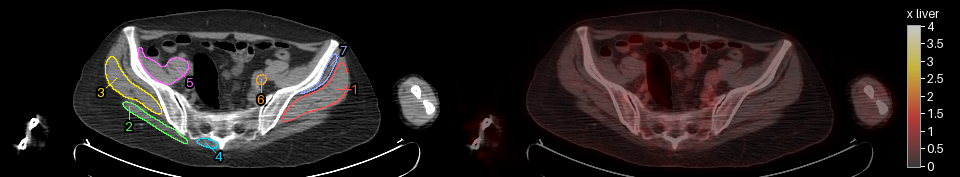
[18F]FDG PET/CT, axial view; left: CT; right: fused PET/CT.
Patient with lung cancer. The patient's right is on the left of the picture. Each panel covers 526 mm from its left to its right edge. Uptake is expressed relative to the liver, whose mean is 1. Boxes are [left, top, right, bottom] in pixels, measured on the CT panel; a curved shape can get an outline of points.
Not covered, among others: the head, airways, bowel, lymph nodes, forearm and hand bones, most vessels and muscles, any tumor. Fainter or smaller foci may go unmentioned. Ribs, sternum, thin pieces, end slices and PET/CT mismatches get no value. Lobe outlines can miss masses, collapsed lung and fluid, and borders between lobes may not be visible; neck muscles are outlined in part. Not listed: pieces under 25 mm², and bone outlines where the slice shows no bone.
Pelvic level.
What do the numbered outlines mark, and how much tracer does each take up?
1: left gluteus medius, mean uptake 0.2 times the liver's
2: right gluteus maximus
3: right gluteus medius, mean uptake 0.3 times the liver's
4: right deep back muscles
5: right iliopsoas, mean uptake 0.3 times the liver's
6: left iliac vein
7: left gluteus minimus
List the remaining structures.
Left iliac artery: [264, 60, 269, 64]
Right iliac artery: [180, 53, 184, 57]
Right iliac vein: [186, 65, 191, 71]
Left deep back muscles: [229, 140, 243, 148]
Left gluteus maximus: outline 316,115 323,115 323,120 318,124 264,142 274,131; mean uptake 0.2 times the liver's
Right gluteus minimus: outline 122,41 125,41 126,44 130,67 150,90 132,80 125,72 121,61
Left iliopsoas: [265, 49, 324, 87]; mean uptake 0.2 times the liver's
Left ilium: outline 332,40 338,44 319,79 310,87 295,93 275,124 262,134 261,116 272,96 281,89 307,79 319,65; mean uptake 0.4 times the liver's
Right ilium: outline 126,27 133,28 136,52 142,68 175,94 183,115 181,132 167,120 154,89 133,70 129,44 123,32; mean uptake 0.5 times the liver's
Sacrum: outline 176,94 181,95 195,111 217,115 246,111 256,107 262,98 269,99 261,110 259,130 254,138 232,138 220,148 216,140 208,136 194,139 184,130 184,111; mean uptake 0.5 times the liver's